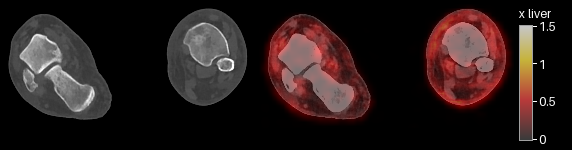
FDG PET/CT, transverse slice (bone window); CT on the left, PET fused with CT on the right.
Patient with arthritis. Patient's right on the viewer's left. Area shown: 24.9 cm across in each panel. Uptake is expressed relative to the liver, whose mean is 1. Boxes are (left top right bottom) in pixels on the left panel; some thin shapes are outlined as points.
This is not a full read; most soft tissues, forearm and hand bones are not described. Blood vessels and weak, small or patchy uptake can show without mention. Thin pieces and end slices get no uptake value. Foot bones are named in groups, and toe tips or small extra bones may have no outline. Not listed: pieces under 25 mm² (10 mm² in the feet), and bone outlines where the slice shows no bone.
The slice passes through the ankles or feet.
[{"structure": "left fibula", "location": "(217 56 234 71)", "uptake": "mean uptake 0.2 times the liver's"}, {"structure": "right fibula", "location": "(23 67 39 91)", "uptake": "mean uptake 0.2 times the liver's"}, {"structure": "left tibia", "location": "(185 21 230 65)", "uptake": "mean uptake 0.1 times the liver's"}, {"structure": "right tarsal bones", "location": "(20 32 96 112)", "uptake": "mean uptake 0.1 times the liver's"}]